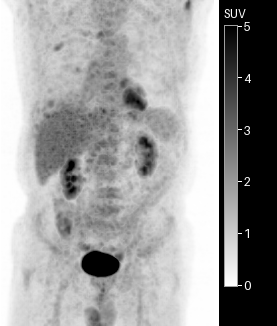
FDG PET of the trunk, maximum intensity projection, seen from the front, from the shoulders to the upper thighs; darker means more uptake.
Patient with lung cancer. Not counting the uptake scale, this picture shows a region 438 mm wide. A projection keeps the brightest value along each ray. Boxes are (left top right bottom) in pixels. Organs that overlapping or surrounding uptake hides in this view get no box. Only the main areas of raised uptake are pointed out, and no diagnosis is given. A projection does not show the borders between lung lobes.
From top to bottom:
- Heart: (88 65 147 113); peak above the display maximum of SUV 5
- Liver: (31 101 117 189); around SUV 2.6 as projected
- Spleen: (127 104 178 146); around SUV 1.8 as projected
- Left kidney: (129 125 156 177); SUV up to 4.9 here
- Right kidney: (56 153 84 201); peak above the display maximum of SUV 5
- Bladder: (78 248 120 278); peak above the display maximum of SUV 5